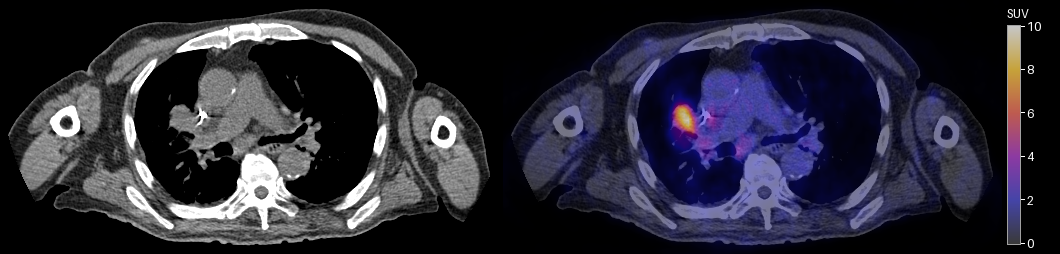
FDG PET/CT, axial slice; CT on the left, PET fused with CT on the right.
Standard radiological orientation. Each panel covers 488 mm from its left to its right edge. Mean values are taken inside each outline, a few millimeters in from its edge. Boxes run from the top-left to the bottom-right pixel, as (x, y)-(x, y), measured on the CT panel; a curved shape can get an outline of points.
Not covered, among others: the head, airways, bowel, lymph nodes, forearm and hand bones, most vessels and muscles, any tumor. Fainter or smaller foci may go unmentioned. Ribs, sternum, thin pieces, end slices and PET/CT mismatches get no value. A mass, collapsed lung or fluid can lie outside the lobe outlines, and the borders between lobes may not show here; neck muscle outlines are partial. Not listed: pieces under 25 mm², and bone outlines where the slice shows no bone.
Thoracic level.
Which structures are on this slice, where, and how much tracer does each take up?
Outlined structures:
- Lower lobe of the left lung: (288, 125)-(376, 202); mean SUV 0.5
- Lower lobe of the right lung: (215, 158)-(239, 200)
- Upper lobe of the left lung: (249, 40)-(376, 139); mean SUV 0.6
- Upper lobe of the right lung: (135, 51)-(220, 204); mean SUV 0.8
- Aorta: (200, 71)-(233, 105) and (278, 146)-(308, 177); mean SUV 1.9
- Pulmonary artery: outline (249, 72) (256, 75) (263, 97) (290, 128) (277, 130) (264, 124) (259, 117) (251, 116) (236, 133) (209, 142) (224, 112) (234, 102) (241, 78) and (308, 132)-(317, 148); mean SUV 1.9
- Left paraspinal muscles: (269, 209)-(296, 227); mean SUV 1.0
- Right paraspinal muscles: (231, 209)-(257, 227); mean SUV 0.8
- Left humerus: (431, 116)-(455, 147); mean SUV 0.7
- Right humerus: (50, 106)-(79, 136); mean SUV 0.6
- Left scapula: outline (374, 197) (378, 198) (378, 202) (370, 214) (355, 226) (348, 226) (348, 220); mean SUV 0.9
- Right scapula: outline (130, 186) (136, 189) (154, 211) (172, 226) (167, 228) (150, 213) (136, 206) (127, 194) (127, 188); mean SUV 0.5
- Sternum: (223, 23)-(264, 47)
- Vertebrae (parts of two levels): (246, 156)-(277, 181) and outline (272, 180) (274, 193) (293, 205) (296, 213) (286, 213) (274, 205) (258, 207) (254, 204) (234, 217) (228, 216) (248, 196) (251, 183) and (258, 209)-(267, 228); mean SUV 1.1
- Right ribs: (177, 37)-(200, 51) and (131, 61)-(154, 93) and (126, 117)-(134, 148) and (137, 162)-(153, 188) and outline (239, 179) (245, 186) (245, 193) (222, 217) (184, 217) (171, 208) (172, 205) (199, 209) (219, 206) (236, 192)
- Left ribs: (284, 26)-(307, 39) and (334, 41)-(360, 60) and (374, 80)-(385, 111) and (374, 126)-(385, 154) and outline (371, 174) (373, 177) (364, 193) (348, 207) (335, 210) (334, 208) (345, 202) (349, 192) and (277, 178)-(289, 197)
A focus of increased uptake lies in the chest, right of the midline, next to the upper lobe of the right lung, at (168, 101)-(203, 149); SUV up to 9.7 here. A focus of increased uptake lies in the chest, right of the midline, next to the pulmonary artery, at (204, 108)-(214, 128); SUV up to 4.0 here. There is a focus of increased uptake in the chest, right of the midline (SUV up to 3.5 here), at (233, 138)-(240, 156).